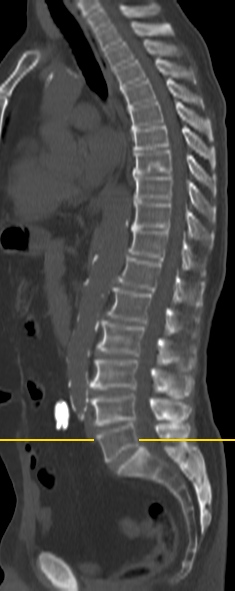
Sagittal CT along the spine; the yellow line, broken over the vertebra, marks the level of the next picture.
The slice is at L5.
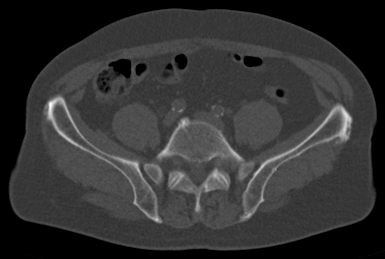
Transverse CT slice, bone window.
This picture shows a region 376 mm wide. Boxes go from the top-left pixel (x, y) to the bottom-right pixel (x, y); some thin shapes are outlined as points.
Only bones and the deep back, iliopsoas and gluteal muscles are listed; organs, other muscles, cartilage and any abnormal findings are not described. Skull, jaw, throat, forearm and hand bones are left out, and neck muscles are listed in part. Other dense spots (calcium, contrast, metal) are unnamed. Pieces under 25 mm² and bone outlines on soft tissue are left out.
L5 vertebra: (158, 118) to (242, 163) and outline (212, 172) (216, 173) (225, 188) (204, 191) (203, 186) (199, 190) (197, 209) (197, 195) (193, 191) (183, 191) (172, 186) (181, 175) (185, 175) (199, 189). Left ilium: outline (335, 103) (342, 104) (351, 115) (348, 139) (312, 146) (281, 163) (266, 181) (263, 200) (256, 211) (248, 219) (240, 220) (243, 192) (261, 161) (291, 149) (308, 137). Right ilium: outline (57, 93) (62, 95) (72, 120) (90, 143) (110, 155) (139, 163) (143, 179) (156, 194) (160, 222) (147, 217) (135, 205) (134, 189) (119, 169) (64, 139) (46, 120) (44, 106). Sacrum: (144, 163) to (163, 183) and (237, 161) to (254, 180) and (169, 172) to (177, 177). Left deep back muscles: (206, 194) to (237, 225). Right deep back muscles at (161, 190) to (193, 225). The left gluteus maximus is at (272, 201) to (285, 206). Right gluteus maximus at (81, 194) to (134, 219). Left gluteus medius at (267, 141) to (339, 194). Right gluteus medius at (47, 137) to (131, 196). The left psoas is at (234, 101) to (279, 145). The left iliacus is at outline (320, 110) (323, 110) (322, 120) (305, 137) (293, 145) (264, 156) (264, 150) (290, 137). Right iliopsoas at (73, 104) to (157, 156).